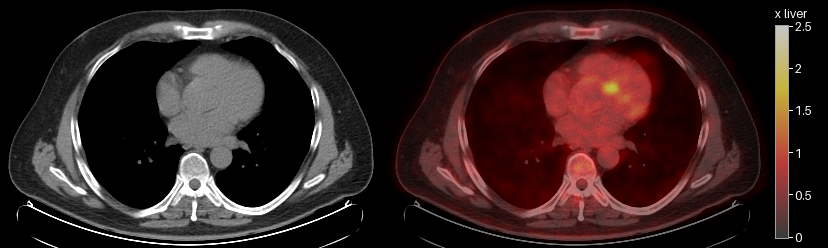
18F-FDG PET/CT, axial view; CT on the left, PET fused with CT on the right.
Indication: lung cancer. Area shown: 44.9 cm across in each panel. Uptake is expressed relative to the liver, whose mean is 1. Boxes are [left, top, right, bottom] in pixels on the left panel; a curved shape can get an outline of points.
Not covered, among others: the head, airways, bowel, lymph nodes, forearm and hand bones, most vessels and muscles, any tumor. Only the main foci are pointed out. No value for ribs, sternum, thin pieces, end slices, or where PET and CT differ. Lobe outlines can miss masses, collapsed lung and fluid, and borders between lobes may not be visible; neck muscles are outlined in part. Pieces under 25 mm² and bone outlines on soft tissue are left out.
Chest.
Left lower lobe [217, 89, 314, 206]: mean uptake 0.3 times the liver's. The right lower lobe is at [79, 111, 183, 207], mean uptake 0.3 times the liver's. Right middle lobe, [79, 41, 197, 128], mean uptake 0.3 times the liver's. Left upper lobe outline 249,37 269,43 291,64 306,87 281,102 261,122 252,125 249,125 265,110 266,80 250,56 226,45: mean uptake 0.2 times the liver's. Myocardium [216, 65, 264, 119]: mean uptake 1.3 times the liver's. The left atrium is at [173, 107, 233, 143], mean uptake 0.8 times the liver's. The right atrium is at [156, 71, 181, 115], mean uptake 0.8 times the liver's. Left ventricle at [216, 82, 250, 111]. The right ventricle is at [189, 54, 237, 87], mean uptake 0.8 times the liver's. The aorta is at [183, 83, 209, 107] and [210, 146, 232, 169], mean uptake 0.8 times the liver's. The left deep back muscles are at [198, 198, 227, 219], mean uptake 0.4 times the liver's. Right deep back muscles, [167, 198, 190, 218], mean uptake 0.5 times the liver's. Left scapula: [305, 175, 323, 187]. Right scapula at [50, 167, 85, 193]. The sternum is at [184, 27, 212, 39]. Vertebrae (parts of two levels) [172, 153, 220, 205] and [192, 201, 196, 220]: mean uptake 0.9 times the liver's. Right ribs at [89, 48, 117, 77] and [71, 120, 80, 149] and outline 78,162 86,167 104,193 104,196 100,197 92,189 84,177 and outline 177,176 179,176 181,184 169,204 163,210 140,215 141,211 156,205 169,194 177,182. Left ribs at [276, 46, 297, 68] and [311, 89, 318, 106] and [311, 123, 321, 150] and outline 210,177 215,187 228,200 247,208 268,204 295,181 299,181 291,193 270,210 249,214 226,207 210,187.